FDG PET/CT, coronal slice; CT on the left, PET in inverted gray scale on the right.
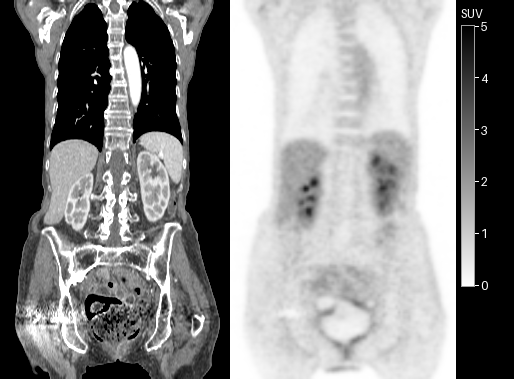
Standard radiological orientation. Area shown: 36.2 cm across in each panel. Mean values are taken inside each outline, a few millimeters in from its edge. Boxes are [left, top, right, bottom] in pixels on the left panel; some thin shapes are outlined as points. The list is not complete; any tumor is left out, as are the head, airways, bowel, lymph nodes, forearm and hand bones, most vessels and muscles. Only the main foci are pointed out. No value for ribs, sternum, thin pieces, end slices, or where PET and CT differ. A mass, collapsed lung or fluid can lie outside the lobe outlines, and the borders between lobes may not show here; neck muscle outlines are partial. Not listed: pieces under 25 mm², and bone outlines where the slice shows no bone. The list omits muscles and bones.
The plane lies in the back part of the trunk.
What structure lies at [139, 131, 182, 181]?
Spleen, SUVmean 1.6.
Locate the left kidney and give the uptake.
At [137, 152, 169, 220]; SUVmean 2.6.
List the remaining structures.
Right upper lobe: [59, 4, 107, 74]; SUVmean 0.3
Liver: [43, 141, 97, 224]; SUVmean 1.8
Left upper lobe: [125, 2, 173, 53]; SUVmean 0.4
Aorta: [123, 45, 140, 106]; SUVmean 1.6
Right kidney: [64, 173, 92, 230]; SUVmean 2.8
Portal and splenic vein: [160, 154, 162, 157]
Left lower lobe: [128, 41, 181, 142]; SUVmean 0.4
Right lower lobe: [50, 53, 110, 151]; SUVmean 0.4
On PET there is increased uptake at [76, 208, 80, 213] and [82, 180, 85, 185], in or next to the right kidney (brightest of these: peak SUV 4.4 in this picture).